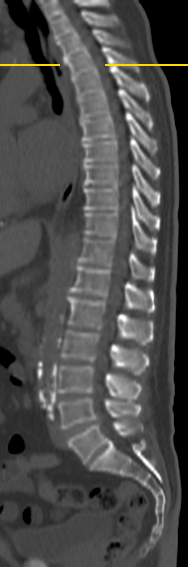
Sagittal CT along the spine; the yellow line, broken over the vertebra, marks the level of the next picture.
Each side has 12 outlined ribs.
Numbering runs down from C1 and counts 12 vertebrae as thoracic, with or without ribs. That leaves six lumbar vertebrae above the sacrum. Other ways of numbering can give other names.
Level: T4.
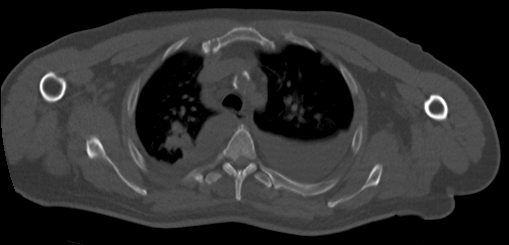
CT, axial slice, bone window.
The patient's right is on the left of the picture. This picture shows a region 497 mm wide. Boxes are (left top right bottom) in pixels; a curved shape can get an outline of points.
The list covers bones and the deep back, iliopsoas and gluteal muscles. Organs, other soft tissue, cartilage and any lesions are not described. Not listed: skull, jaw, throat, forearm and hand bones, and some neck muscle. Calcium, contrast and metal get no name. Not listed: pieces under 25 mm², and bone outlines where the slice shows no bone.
T4 at (223 125 254 158) and (223 167 256 200). Part of T5: (255 173 271 186) and (206 173 220 181) and (243 164 256 173) and (223 162 236 172). Left rib 2: (289 34 314 49). Left rib 3 at (340 64 357 95). Left rib 4: (352 127 360 153). Left rib 5: outline 256,160 298,184 322,184 332,179 336,179 336,183 317,194 303,195 288,187 276,187. Right rib 2 at (161 39 185 60). The right rib 3 is at (127 82 139 117). Right rib 4: (129 141 146 170). Right rib 5 at (189 169 203 181) and (216 153 223 162). Sternum: (215 25 268 51). Left humerus: (424 94 448 120). Right humerus at (39 71 66 102). Left scapula at outline 377,163 381,165 381,174 375,186 368,187 334,206 328,204 330,201 356,192. Right scapula at outline 90,135 98,138 120,173 128,181 144,189 145,194 138,193 125,183 105,160 89,157 86,138. Left paraspinal muscles: (243 179 273 201). The right paraspinal muscles are at (200 176 233 198).